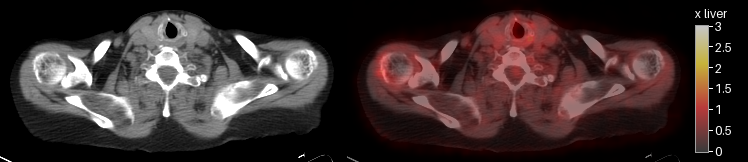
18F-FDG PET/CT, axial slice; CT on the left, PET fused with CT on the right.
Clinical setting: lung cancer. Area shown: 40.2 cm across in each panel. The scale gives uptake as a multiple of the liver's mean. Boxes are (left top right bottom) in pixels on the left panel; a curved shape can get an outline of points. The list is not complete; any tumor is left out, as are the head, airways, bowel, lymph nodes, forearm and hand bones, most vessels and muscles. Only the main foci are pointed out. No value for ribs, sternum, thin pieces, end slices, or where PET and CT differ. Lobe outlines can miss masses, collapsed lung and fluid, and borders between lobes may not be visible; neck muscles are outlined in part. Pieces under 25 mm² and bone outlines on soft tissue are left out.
Lower neck and top of the chest.
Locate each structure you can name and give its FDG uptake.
| Structure | Location | Uptake |
|---|---|---|
| left thyroid lobe | (188 31 193 37) | - |
| right thyroid lobe | (148 31 157 43) | - |
| left deep back muscles | (172 87 194 114) | mean uptake 0.4 times the liver's |
| right deep back muscles | (140 84 160 109) | mean uptake 0.4 times the liver's |
| left clavicle | outline 238,37 248,40 255,47 257,55 261,58 258,60 251,55 240,43 | - |
| right clavicle | (94 43 107 61) | - |
| left humerus | (285 49 316 80) | mean uptake 0.2 times the liver's |
| right humerus | (33 53 65 85) | mean uptake 0.4 times the liver's |
| left scapula | (212 82 277 117) and (259 55 273 65) and (276 66 287 80) | - |
| right scapula | (61 56 90 87) and outline 72,96 78,96 85,106 108,119 111,125 99,124 85,109 68,101 66,98 | - |
| vertebrae (parts of three levels) | (148 47 177 64) and (169 60 195 71) and outline 157,61 163,64 155,71 159,80 166,86 171,85 176,80 176,83 167,91 158,81 148,78 145,74 146,70 141,67 144,63 151,66 and (176 74 199 86) and (163 99 168 116) | - |
| left rib | (196 74 206 80) | - |